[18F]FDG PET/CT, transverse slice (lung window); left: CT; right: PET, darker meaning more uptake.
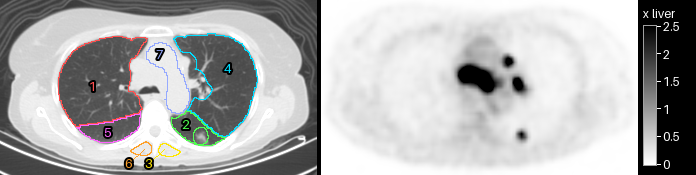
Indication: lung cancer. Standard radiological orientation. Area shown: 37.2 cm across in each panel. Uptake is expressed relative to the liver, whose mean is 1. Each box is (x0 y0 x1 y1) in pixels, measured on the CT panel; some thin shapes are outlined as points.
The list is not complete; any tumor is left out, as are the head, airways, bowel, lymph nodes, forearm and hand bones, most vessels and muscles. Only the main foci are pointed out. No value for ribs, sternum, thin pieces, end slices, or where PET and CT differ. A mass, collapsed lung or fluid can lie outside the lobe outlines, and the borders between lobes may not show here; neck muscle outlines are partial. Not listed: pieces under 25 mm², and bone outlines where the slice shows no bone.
The slice passes through the chest.
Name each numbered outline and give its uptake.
1: right upper lobe, mean uptake 0.2 times the liver's
2: left lower lobe
3: left deep back muscles
4: left upper lobe, mean uptake 0.1 times the liver's
5: right lower lobe
6: right deep back muscles
7: aorta, mean uptake 0.7 times the liver's
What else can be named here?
Left scapula: (231 109 272 148)
Right scapula: (37 107 80 148)
Sternum: (142 26 172 36)
Vertebrae (parts of two levels): (143 101 166 123) and outline 154,122 162,122 165,132 176,139 179,146 164,139 159,141 145,139 130,146 130,143 145,131 146,125 and (153 142 158 153)
Right ribs: (61 45 74 61) and (53 84 58 104) and (63 116 77 136) and outline 142,124 143,129 141,132 127,145 111,149 102,148 132,136
Left ribs: (231 33 247 47) and (257 64 262 82) and (249 96 257 118) and outline 168,123 187,145 189,143 200,147 211,147 232,134 235,135 232,141 218,150 198,150 182,144 166,129
Focal uptake in the chest, near the midline, next to the aorta, at (136 63 175 92): peak above 2.5 times the liver's mean, the top of the scale. A focus of increased uptake lies in the left lung field, in or next to the left upper lobe, at (191 76 205 92); peak above 2.5 times the liver's mean, the top of the scale. There is a focus of increased uptake in the left lung field, in or next to the left upper lobe (peak above 2.5 times the liver's mean, the top of the scale), at (181 55 192 67). A focus of increased uptake lies in the left lung field, in or next to the left lower lobe, at (196 131 204 139); peak above 2.5 times the liver's mean, the top of the scale.